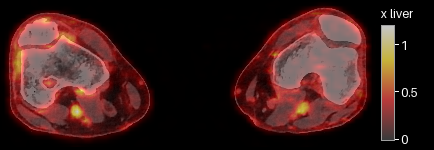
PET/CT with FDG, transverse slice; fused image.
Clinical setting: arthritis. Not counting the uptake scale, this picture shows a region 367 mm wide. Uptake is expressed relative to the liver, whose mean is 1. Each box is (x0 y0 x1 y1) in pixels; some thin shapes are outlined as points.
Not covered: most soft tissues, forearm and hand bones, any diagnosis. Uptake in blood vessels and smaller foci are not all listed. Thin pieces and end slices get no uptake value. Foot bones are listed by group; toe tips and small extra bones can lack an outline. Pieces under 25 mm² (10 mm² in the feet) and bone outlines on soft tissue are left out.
At or near the knees.
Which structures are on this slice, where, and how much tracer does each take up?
The left femur is at (273 32 359 103), mean uptake 0.1 times the liver's. Right femur, (19 35 108 110), mean uptake 0.1 times the liver's. Left patella, (319 14 361 43), mean uptake 0.1 times the liver's. Right patella (18 18 58 45): mean uptake 0.2 times the liver's.